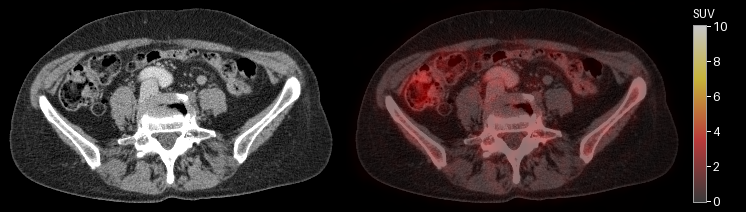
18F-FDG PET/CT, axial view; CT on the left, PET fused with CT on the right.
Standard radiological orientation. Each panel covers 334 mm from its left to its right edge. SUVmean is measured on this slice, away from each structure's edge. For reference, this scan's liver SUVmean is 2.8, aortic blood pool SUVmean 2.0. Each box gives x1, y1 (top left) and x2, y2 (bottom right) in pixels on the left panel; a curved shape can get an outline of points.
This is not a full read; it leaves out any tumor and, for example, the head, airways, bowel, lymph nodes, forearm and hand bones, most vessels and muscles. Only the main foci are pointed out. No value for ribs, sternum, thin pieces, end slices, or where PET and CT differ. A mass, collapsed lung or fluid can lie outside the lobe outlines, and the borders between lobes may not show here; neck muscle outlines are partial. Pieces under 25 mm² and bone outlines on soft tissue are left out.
Level of the iliac crests.
[{"structure": "left common iliac artery", "location": "x1=159 y1=72 x2=172 y2=86"}, {"structure": "right common iliac artery", "location": "x1=138 y1=67 x2=163 y2=82"}, {"structure": "right common iliac vein", "location": "x1=139 y1=86 x2=150 y2=103"}, {"structure": "left paraspinal muscles", "location": "x1=178 y1=153 x2=230 y2=188", "uptake": "mean SUV 0.6"}, {"structure": "right paraspinal muscles", "location": "x1=104 y1=155 x2=164 y2=191", "uptake": "mean SUV 0.7"}, {"structure": "left gluteus medius", "location": "outline 285,109 287,109 286,119 280,128 260,148 253,149 253,144 265,127"}, {"structure": "right gluteus medius", "location": "x1=54 y1=129 x2=78 y2=152"}, {"structure": "left psoas muscle", "location": "x1=198 y1=89 x2=224 y2=114", "uptake": "mean SUV 0.7"}, {"structure": "right psoas muscle", "location": "x1=111 y1=87 x2=134 y2=125", "uptake": "mean SUV 0.8"}, {"structure": "left iliac bone", "location": "outline 292,75 300,83 300,94 255,135 246,157 239,163 233,157 236,138 275,106 285,81", "uptake": "mean SUV 1.7"}, {"structure": "right iliac bone", "location": "outline 39,95 46,96 50,106 71,129 97,147 100,153 97,168 91,168 78,146 47,119 39,106", "uptake": "mean SUV 1.4"}, {"structure": "vertebra", "location": "outline 173,113 194,116 196,126 212,130 215,135 185,146 172,164 174,177 168,182 167,166 157,151 148,148 139,155 143,149 132,143 124,145 119,140 138,131 142,116 161,118", "uptake": "mean SUV 1.7"}]